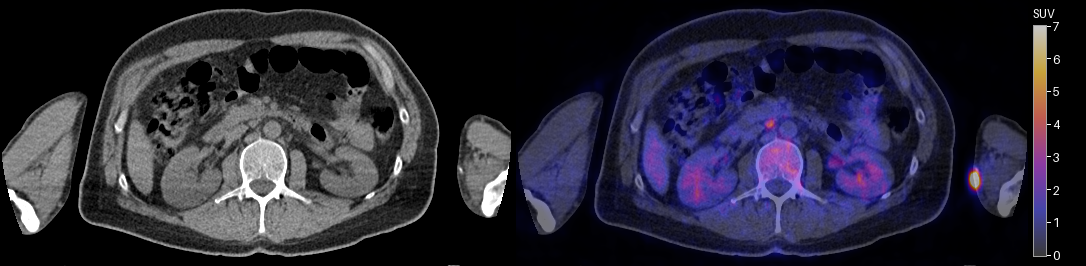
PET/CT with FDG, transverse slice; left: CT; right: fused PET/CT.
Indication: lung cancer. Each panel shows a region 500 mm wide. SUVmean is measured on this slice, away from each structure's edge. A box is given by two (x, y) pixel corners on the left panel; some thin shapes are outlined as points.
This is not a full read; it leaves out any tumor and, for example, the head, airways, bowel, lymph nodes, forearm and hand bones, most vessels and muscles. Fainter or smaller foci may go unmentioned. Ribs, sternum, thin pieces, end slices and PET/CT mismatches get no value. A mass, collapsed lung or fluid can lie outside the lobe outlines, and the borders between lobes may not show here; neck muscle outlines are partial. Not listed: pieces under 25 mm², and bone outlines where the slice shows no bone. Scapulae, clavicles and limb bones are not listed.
The slice passes through the abdomen.
On this slice:
- Left kidney: (320, 148)-(377, 194); mean SUV 2.0
- Right kidney: (161, 146)-(220, 207); mean SUV 2.0
- Liver: (127, 122)-(153, 193); mean SUV 1.8
- Pancreas: (224, 105)-(254, 124); mean SUV 1.0
- Aorta: (263, 120)-(280, 137); mean SUV 1.2
- IVC: (224, 125)-(245, 141)
- Left paraspinal muscles: (268, 200)-(342, 239); mean SUV 0.8
- Right paraspinal muscles: (188, 202)-(257, 239); mean SUV 0.7
- Left psoas muscle: (289, 151)-(305, 187); mean SUV 0.7
- Right psoas muscle: (223, 155)-(236, 185); mean SUV 0.6
- Vertebra: outline (261, 138) (282, 148) (287, 162) (283, 185) (303, 198) (280, 191) (277, 197) (271, 197) (263, 206) (263, 231) (260, 231) (260, 202) (253, 196) (232, 194) (215, 201) (243, 184) (241, 154) (246, 146); mean SUV 2.5
- Right rib: (120, 174)-(126, 188)
- Left ribs: (400, 108)-(408, 121) and (394, 157)-(400, 173)
There is a focus of increased uptake at the level of the abdomen, 19 cm left of the midline (peak above the display maximum of SUV 7), at (453, 170)-(464, 189).